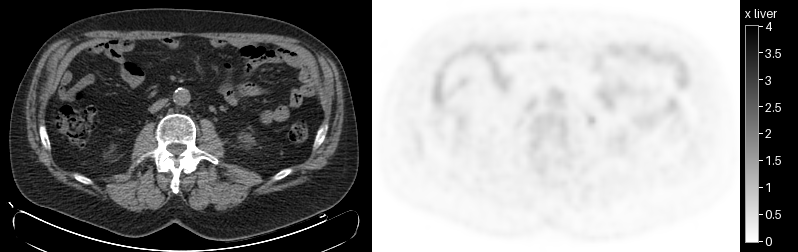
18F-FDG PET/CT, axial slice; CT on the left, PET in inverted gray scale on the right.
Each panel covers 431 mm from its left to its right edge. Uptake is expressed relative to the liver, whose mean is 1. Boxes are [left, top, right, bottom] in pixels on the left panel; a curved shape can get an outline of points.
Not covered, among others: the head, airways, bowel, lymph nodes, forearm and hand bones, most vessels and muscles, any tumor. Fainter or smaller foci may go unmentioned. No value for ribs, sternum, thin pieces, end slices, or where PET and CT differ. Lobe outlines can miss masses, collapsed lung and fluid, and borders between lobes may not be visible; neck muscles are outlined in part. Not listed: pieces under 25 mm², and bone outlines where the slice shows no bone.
The slice passes through the abdomen.
Left kidney at [240, 134, 251, 142]. Aorta [172, 87, 191, 105]: mean uptake 0.7 times the liver's. Inferior vena cava at [149, 99, 165, 112]. Left deep back muscles, [183, 165, 242, 208], mean uptake 0.2 times the liver's. Right deep back muscles, [110, 167, 168, 208], mean uptake 0.2 times the liver's. Left psoas, [199, 120, 222, 155], mean uptake 0.3 times the liver's. Right psoas [134, 124, 153, 156]: mean uptake 0.2 times the liver's. The vertebrae (parts of two levels) are at outline 176,114 186,116 192,121 195,128 194,145 215,158 216,163 201,158 195,168 191,169 190,159 182,155 187,145 177,141 165,145 164,148 170,155 162,160 161,171 157,169 153,157 146,156 139,160 158,148 157,128 161,120 and outline 183,158 189,161 190,170 185,172 182,168 179,171 177,192 174,192 171,187 174,173 170,168 163,170 162,165 166,159 169,159 173,163 173,168 178,170 180,160, mean uptake 0.6 times the liver's. Right ribs: [40, 127, 49, 147] and [75, 175, 90, 183]. Left ribs: [315, 130, 324, 144] and [275, 169, 290, 179].